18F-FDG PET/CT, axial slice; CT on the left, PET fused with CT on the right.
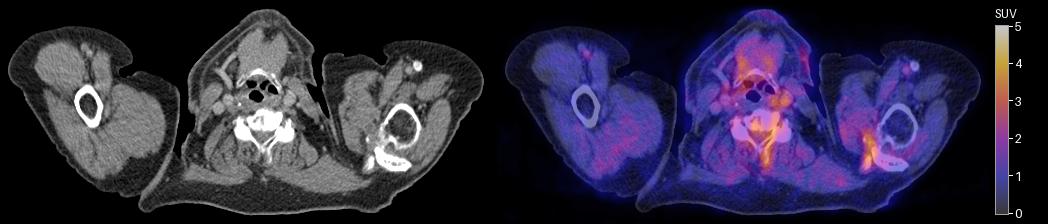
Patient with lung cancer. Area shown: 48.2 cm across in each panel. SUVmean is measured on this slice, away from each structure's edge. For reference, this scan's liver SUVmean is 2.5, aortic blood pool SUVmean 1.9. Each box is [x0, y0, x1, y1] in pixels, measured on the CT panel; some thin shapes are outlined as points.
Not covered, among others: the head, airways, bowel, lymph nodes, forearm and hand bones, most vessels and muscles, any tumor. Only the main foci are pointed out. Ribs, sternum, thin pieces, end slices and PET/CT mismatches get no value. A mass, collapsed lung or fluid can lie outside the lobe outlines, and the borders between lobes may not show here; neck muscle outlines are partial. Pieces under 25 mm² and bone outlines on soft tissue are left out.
Middle of the neck.
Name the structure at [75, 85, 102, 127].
Right humerus, mean SUV 0.7.
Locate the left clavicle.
At [366, 156, 374, 169].
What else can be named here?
Cervical vertebrae (parts of two levels): [248, 110, 280, 129] and [235, 117, 242, 124] and [274, 122, 291, 135] and [235, 125, 250, 133] and outline 235,130 250,134 264,148 267,148 278,134 290,133 293,130 293,138 288,141 279,139 275,141 271,145 271,159 269,159 268,154 260,152 251,139 238,138; mean SUV 2.3
Left scapula: [372, 141, 409, 171]; mean SUV 1.6
Left humerus: [375, 103, 421, 153]; mean SUV 0.9